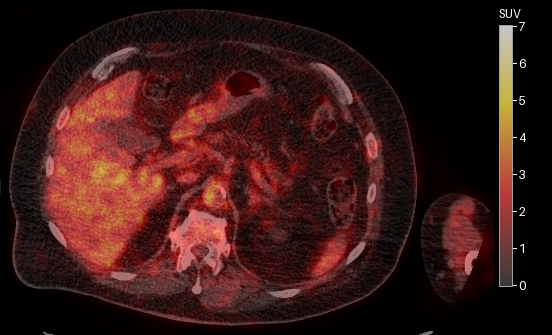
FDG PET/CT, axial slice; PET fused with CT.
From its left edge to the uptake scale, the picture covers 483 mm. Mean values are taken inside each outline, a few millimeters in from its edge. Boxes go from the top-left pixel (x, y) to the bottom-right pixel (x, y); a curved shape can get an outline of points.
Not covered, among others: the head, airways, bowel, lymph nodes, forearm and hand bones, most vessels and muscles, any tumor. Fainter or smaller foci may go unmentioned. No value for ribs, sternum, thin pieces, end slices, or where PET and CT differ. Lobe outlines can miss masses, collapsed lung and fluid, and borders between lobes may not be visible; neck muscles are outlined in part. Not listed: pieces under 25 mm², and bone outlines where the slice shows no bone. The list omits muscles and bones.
Abdominal level.
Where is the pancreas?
Outline (219, 131) (236, 132) (247, 140) (248, 145) (250, 142) (258, 143) (264, 156) (269, 159) (270, 168) (281, 172) (285, 179) (290, 180) (290, 184) (274, 182) (266, 173) (262, 162) (254, 156) (250, 145) (242, 145) (238, 142) (236, 145) (231, 144) (225, 139) (215, 145) (206, 141) (205, 135) (208, 132).
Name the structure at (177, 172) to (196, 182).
Inferior vena cava.
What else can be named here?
Liver: (49, 71) to (162, 265); SUVmean 2.8
Right adrenal gland: (154, 183) to (175, 202)
Left kidney: (270, 226) to (287, 241)
Spleen: (314, 235) to (346, 275); SUVmean 2.5, similar to the liver
Stomach: outline (239, 69) (261, 75) (270, 85) (272, 94) (269, 98) (251, 99) (235, 113) (208, 122) (198, 134) (190, 134) (190, 125) (185, 122) (177, 124) (194, 106) (216, 102) (222, 96) (222, 82) (226, 75); SUVmean 1.7, below the liver
Aorta: (202, 182) to (225, 208); SUVmean 3.0, similar to the liver
Portal and splenic vein: (146, 151) to (198, 170) and (248, 163) to (272, 191); SUVmean 2.4, similar to the liver
Gallbladder: (105, 119) to (150, 151); SUVmean 1.3, below the liver
Left adrenal gland: (243, 186) to (265, 205)